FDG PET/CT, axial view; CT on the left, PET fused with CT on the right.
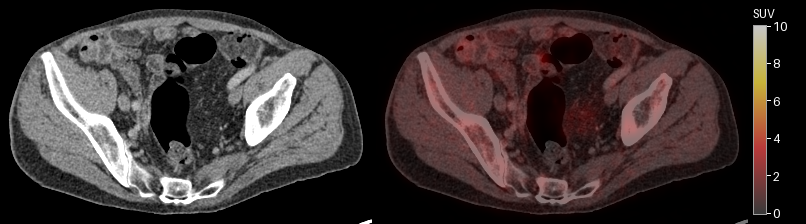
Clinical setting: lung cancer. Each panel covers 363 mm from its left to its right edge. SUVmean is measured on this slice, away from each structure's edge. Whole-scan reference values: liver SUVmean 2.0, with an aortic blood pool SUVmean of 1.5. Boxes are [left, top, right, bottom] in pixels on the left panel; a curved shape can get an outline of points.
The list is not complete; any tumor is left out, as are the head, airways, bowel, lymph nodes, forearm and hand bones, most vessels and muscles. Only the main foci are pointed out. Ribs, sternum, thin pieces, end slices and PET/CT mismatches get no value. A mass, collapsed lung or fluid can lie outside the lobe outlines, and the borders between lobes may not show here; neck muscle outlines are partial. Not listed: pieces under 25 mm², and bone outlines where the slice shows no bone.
Pelvic level.
| Structure | Location | Uptake |
|---|---|---|
| left iliac artery | [227, 64, 256, 88] | - |
| right iliac artery | [132, 100, 140, 109] | - |
| left iliac vein | [229, 86, 240, 103] | - |
| right iliac vein | [118, 94, 130, 109] | - |
| left gluteus maximus | outline 334,140 333,149 327,156 274,169 237,193 221,196 224,187 263,158 | SUVmean 0.7 |
| right gluteus maximus | outline 41,146 88,161 103,174 119,181 134,195 133,199 104,190 96,183 55,165 40,153 | SUVmean 0.7 |
| left gluteus medius | outline 324,80 331,81 336,87 336,139 264,153 272,141 314,116 320,106 320,84 | SUVmean 0.8 |
| right gluteus medius | outline 24,89 29,89 34,102 50,123 93,147 96,159 30,139 18,113 18,100 | SUVmean 0.9 |
| left gluteus minimus | outline 309,77 317,80 316,96 310,109 287,131 274,136 274,130 291,113 304,80 | SUVmean 0.7 |
| right gluteus minimus | outline 37,67 42,69 49,99 79,129 79,134 55,123 35,102 32,81 | SUVmean 0.9 |
| left iliopsoas | [243, 52, 308, 99] | SUVmean 0.9 |
| right iliopsoas | [60, 58, 114, 113] | SUVmean 1.0 |
| left ilium | [246, 74, 296, 145] | SUVmean 1.1 |
| right ilium | outline 44,52 51,54 76,100 86,109 110,118 125,152 123,182 107,168 83,130 58,108 50,93 46,67 41,59 | SUVmean 1.4 |
| sacrum | [160, 177, 222, 203] and [126, 149, 154, 196] | SUVmean 0.8 |